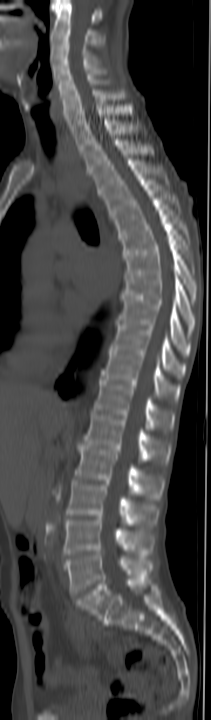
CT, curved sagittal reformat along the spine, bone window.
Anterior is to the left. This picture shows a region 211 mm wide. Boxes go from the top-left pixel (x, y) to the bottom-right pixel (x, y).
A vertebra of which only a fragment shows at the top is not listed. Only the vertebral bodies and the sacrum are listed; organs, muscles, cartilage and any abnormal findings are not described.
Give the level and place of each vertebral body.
The vertebral bodies shown are:
- C2: (50, 0) to (72, 39) (only partly shown)
- C3: (52, 40) to (68, 59)
- C4: (53, 63) to (69, 76)
- C5: (59, 79) to (74, 94)
- C6: (63, 94) to (81, 109)
- C7: (67, 110) to (85, 126)
- T1: (74, 129) to (94, 145)
- T2: (83, 148) to (105, 166)
- T3: (94, 165) to (116, 190)
- T4: (104, 185) to (133, 214)
- T5: (114, 205) to (143, 234)
- T6: (122, 229) to (155, 254)
- T7: (127, 250) to (160, 274)
- T8: (125, 278) to (161, 299)
- T9: (120, 300) to (157, 324)
- T10: (114, 325) to (150, 351)
- T11: (102, 355) to (141, 384)
- T12: (95, 385) to (131, 414)
- L1: (88, 415) to (123, 446)
- L2: (78, 445) to (115, 479)
- L3: (68, 484) to (106, 514)
- L4: (63, 520) to (101, 554)
- L5: (66, 555) to (103, 589)
- Sacrum and coccyx: (76, 580) to (189, 709)